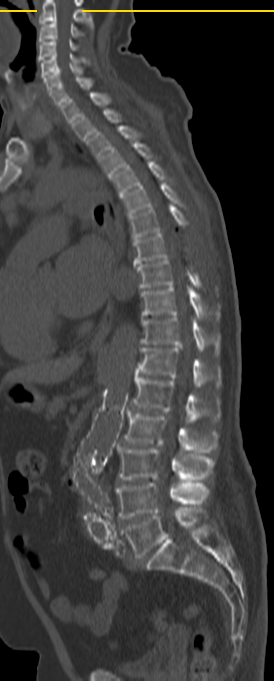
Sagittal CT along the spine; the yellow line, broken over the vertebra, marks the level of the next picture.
The line runs through the body of C2.
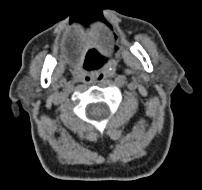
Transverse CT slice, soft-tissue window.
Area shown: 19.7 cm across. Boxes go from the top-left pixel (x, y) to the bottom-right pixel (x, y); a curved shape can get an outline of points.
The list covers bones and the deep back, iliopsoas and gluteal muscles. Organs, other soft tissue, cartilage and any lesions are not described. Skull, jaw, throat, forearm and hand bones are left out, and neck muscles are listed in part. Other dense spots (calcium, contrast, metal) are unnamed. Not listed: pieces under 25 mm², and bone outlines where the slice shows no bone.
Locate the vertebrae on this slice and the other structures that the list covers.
Structures:
- C2 vertebra: (72, 87) to (120, 120) and (89, 121) to (105, 130)